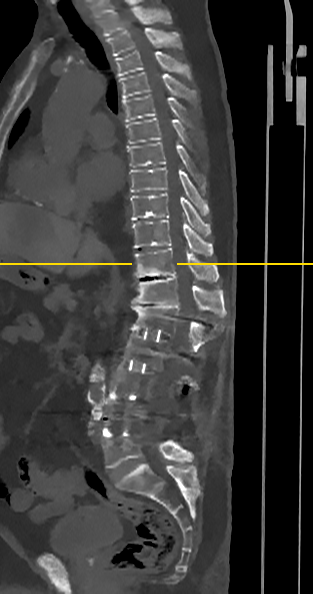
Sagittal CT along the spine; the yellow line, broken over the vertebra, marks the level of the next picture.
The line crosses the T11 vertebral body.
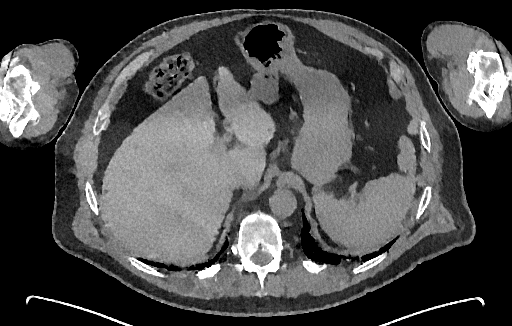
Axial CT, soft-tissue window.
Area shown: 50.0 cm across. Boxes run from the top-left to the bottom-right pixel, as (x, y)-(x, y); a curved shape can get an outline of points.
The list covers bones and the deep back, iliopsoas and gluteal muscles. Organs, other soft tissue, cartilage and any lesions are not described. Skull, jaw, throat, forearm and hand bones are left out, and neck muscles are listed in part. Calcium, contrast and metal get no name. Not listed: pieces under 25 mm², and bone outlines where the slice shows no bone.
The T11 vertebra is at (236, 215)-(281, 295). Left rib 8 at (420, 122)-(430, 151). Left rib 9: (417, 187)-(430, 218). Left rib 10 at (353, 255)-(384, 272). Left rib 11: (302, 261)-(325, 272). Right rib 8: (94, 112)-(105, 134). The right rib 9 is at (86, 182)-(97, 214). Right rib 10: (129, 258)-(163, 277). The right rib 11 is at (197, 263)-(223, 277). Left humerus: (467, 49)-(504, 116). The right humerus is at (0, 60)-(39, 136). Left paraspinal muscles at (268, 269)-(344, 295). Right paraspinal muscles: (189, 272)-(257, 294).